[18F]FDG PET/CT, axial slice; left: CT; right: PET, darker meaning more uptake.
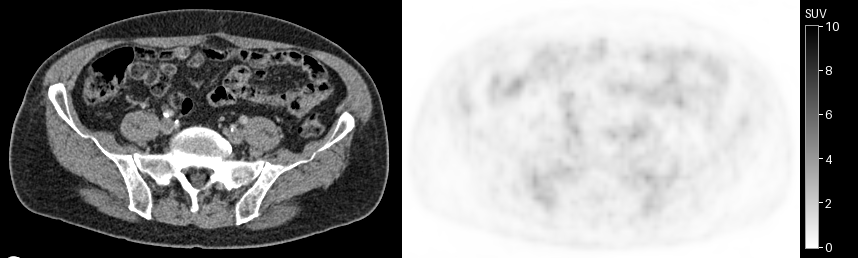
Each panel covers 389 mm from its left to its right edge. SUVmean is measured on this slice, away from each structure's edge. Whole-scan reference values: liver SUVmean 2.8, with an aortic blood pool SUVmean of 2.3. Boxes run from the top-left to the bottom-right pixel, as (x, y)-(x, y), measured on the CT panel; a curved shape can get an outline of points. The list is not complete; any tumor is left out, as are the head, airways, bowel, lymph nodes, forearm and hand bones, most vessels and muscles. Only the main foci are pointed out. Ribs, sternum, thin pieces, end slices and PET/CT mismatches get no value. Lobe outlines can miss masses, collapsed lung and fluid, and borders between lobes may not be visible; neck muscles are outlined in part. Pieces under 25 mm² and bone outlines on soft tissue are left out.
The slice passes through the pelvis.
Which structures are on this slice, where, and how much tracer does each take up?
Anatomy and uptake:
- Left iliac artery: (239, 115)-(247, 123)
- Right iliac artery: (164, 109)-(172, 117)
- Left iliac vein: (225, 129)-(243, 143)
- Right iliac vein: (159, 118)-(173, 134)
- Left deep back muscles: (199, 194)-(230, 227); SUVmean 0.7
- Right deep back muscles: (154, 189)-(189, 222); SUVmean 0.7
- Left gluteus maximus: (260, 205)-(300, 224); SUVmean 0.6
- Right gluteus maximus: (74, 186)-(129, 217); SUVmean 0.5
- Left gluteus medius: (267, 137)-(350, 202); SUVmean 0.6
- Right gluteus medius: outline (47, 109) (52, 109) (74, 137) (89, 144) (121, 175) (126, 186) (121, 196) (74, 173) (57, 159) (48, 142); SUVmean 0.6
- Left psoas: (242, 117)-(278, 151); SUVmean 0.8
- Left iliacus: outline (331, 129) (329, 137) (307, 156) (284, 162) (273, 162) (270, 159) (271, 155) (280, 151) (296, 151) (308, 141) (324, 137); SUVmean 0.6
- Right psoas: (122, 112)-(158, 140); SUVmean 0.8
- Right iliacus: outline (79, 123) (93, 132) (107, 132) (120, 143) (132, 146) (132, 150) (117, 151) (107, 147) (95, 134) (83, 130); SUVmean 0.7
- Left ilium: outline (345, 111) (353, 118) (352, 128) (312, 159) (282, 171) (259, 201) (256, 216) (237, 224) (236, 205) (259, 179) (265, 164) (287, 166) (307, 160) (330, 139); SUVmean 1.6
- Right ilium: outline (56, 83) (64, 86) (70, 116) (85, 134) (92, 135) (114, 154) (132, 155) (136, 171) (149, 188) (152, 200) (149, 219) (131, 210) (127, 183) (117, 164) (92, 139) (80, 136) (57, 113) (48, 94) (50, 86); SUVmean 1.7
- Sacrum: outline (173, 148) (197, 154) (224, 155) (227, 160) (259, 161) (263, 167) (253, 179) (232, 188) (225, 187) (219, 180) (204, 188) (214, 174) (212, 168) (193, 165) (182, 168) (179, 171) (198, 191) (196, 208) (190, 194) (175, 176) (164, 185) (157, 183) (147, 171) (139, 170) (134, 160) (136, 154) (167, 154); SUVmean 1.5
- Vertebra: outline (190, 128) (204, 128) (215, 132) (227, 141) (230, 150) (229, 147) (220, 147) (212, 137) (201, 134) (194, 134) (193, 136) (182, 134) (185, 129)